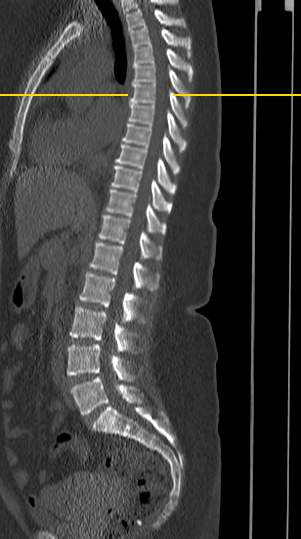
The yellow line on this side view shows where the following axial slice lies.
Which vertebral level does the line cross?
The slice is at T6.
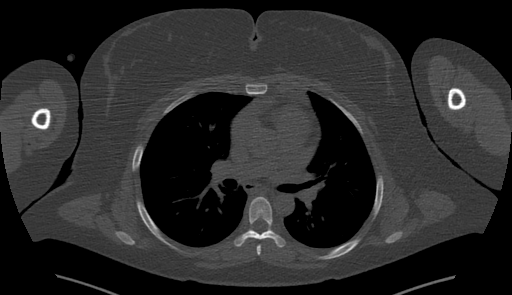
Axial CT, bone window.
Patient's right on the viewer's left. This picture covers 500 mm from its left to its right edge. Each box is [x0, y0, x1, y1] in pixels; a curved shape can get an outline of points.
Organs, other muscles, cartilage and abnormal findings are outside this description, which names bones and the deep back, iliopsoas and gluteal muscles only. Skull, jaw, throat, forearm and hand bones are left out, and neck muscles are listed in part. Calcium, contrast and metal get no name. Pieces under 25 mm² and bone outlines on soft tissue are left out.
The part of T5 is at [257, 245, 260, 254]. T6 vertebra: [249, 197, 271, 225] and outline 269,229 285,241 282,247 278,247 271,237 258,239 249,236 243,240 242,244 234,244 235,238 244,232 254,231 257,234 262,234. Sternum at [245, 84, 267, 94]. Left humerus at [447, 87, 466, 110]. Right humerus at [31, 108, 50, 129]. Left scapula: [386, 231, 401, 242]. Right scapula: [116, 232, 134, 243]. Left deep back muscles: [263, 240, 293, 262]. Right deep back muscles at [224, 240, 254, 259]. Right ribs at [164, 94, 191, 113] and [132, 146, 142, 170] and [137, 201, 176, 248]. The left ribs are at [331, 100, 362, 133] and [374, 175, 382, 217] and [318, 240, 359, 259].